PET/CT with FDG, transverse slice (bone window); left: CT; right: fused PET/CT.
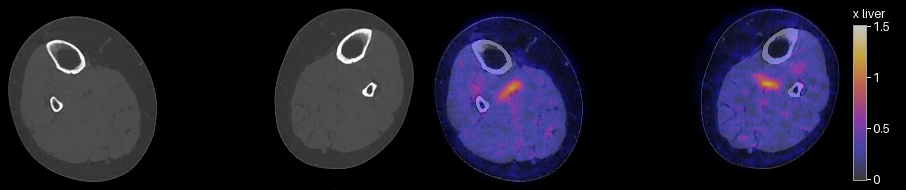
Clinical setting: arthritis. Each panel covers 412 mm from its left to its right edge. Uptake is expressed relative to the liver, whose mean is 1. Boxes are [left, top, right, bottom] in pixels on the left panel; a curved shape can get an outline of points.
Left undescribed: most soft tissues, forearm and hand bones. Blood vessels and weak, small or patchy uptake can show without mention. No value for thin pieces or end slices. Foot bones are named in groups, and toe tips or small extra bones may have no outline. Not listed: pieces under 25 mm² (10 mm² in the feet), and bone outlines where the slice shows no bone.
The slice passes through the lower legs.
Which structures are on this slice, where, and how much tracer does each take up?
The left fibula is at [362, 82, 376, 98]. The right fibula is at [50, 97, 63, 112]. Left tibia [336, 27, 372, 64]: mean uptake 0.1 times the liver's. Right tibia [45, 39, 86, 75]: mean uptake 0.1 times the liver's.